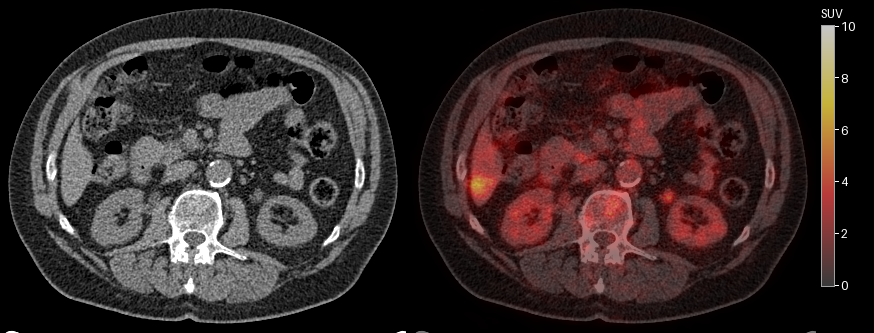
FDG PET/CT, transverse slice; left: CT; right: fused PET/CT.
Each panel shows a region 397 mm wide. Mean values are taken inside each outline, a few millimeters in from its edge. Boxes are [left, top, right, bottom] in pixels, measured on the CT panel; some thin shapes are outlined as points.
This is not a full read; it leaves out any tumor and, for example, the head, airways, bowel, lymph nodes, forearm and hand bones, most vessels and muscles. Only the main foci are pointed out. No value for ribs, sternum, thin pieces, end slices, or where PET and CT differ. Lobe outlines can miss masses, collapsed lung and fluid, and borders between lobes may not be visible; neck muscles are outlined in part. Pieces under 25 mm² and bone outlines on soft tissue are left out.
Abdomen.
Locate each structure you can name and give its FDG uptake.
[{"structure": "left kidney", "location": "[257, 195, 316, 245]", "uptake": "SUVmean 2.5, similar to the liver"}, {"structure": "right kidney", "location": "[91, 189, 142, 245]", "uptake": "SUVmean 2.6, similar to the liver"}, {"structure": "liver", "location": "[61, 123, 91, 205]", "uptake": "SUVmean 2.5"}, {"structure": "pancreas", "location": "[148, 138, 197, 163]", "uptake": "SUVmean 1.9, below the liver"}, {"structure": "aorta", "location": "[206, 160, 231, 185]", "uptake": "SUVmean 2.1, below the liver"}, {"structure": "inferior vena cava", "location": "[165, 160, 196, 179]", "uptake": "SUVmean 1.8, below the liver"}, {"structure": "left deep back muscles", "location": "[198, 258, 271, 300]", "uptake": "SUVmean 0.8"}, {"structure": "right deep back muscles", "location": "[114, 252, 184, 294]", "uptake": "SUVmean 0.7"}, {"structure": "left psoas", "location": "[225, 198, 247, 245]", "uptake": "SUVmean 0.9"}, {"structure": "right psoas", "location": "[146, 201, 167, 239]", "uptake": "SUVmean 1.1"}, {"structure": "vertebrae (parts of two levels)", "location": "[162, 190, 245, 263] and [178, 249, 187, 260] and [195, 250, 205, 262] and [186, 278, 193, 291]", "uptake": "SUVmean 2.4"}, {"structure": "right ribs", "location": "[48, 152, 56, 179] and [60, 215, 73, 231]"}, {"structure": "left ribs", "location": "[355, 160, 364, 186] and [325, 226, 339, 243]"}]
There is also increased uptake at [59, 175, 82, 194] (peak SUV 6.4 in this picture).